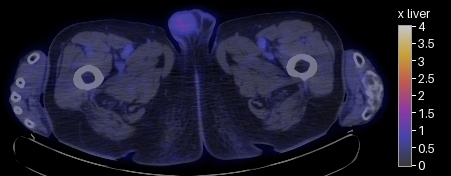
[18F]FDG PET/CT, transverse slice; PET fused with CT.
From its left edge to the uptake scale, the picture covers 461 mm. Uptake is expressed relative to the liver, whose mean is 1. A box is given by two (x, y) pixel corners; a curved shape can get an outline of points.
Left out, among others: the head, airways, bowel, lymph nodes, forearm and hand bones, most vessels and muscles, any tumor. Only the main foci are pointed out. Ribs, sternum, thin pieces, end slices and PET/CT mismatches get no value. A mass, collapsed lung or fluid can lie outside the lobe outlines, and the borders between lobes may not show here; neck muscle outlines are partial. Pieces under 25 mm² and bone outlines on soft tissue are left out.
Upper thighs.
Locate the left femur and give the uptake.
At (287, 54)-(316, 80); about 0.2 x liver.
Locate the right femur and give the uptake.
At (73, 65)-(103, 90); about 0.3 x liver.
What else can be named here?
Left gluteus maximus: (269, 96)-(301, 127); about 0.2 x liver
Right gluteus maximus: (89, 108)-(131, 136); about 0.3 x liver